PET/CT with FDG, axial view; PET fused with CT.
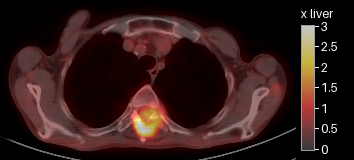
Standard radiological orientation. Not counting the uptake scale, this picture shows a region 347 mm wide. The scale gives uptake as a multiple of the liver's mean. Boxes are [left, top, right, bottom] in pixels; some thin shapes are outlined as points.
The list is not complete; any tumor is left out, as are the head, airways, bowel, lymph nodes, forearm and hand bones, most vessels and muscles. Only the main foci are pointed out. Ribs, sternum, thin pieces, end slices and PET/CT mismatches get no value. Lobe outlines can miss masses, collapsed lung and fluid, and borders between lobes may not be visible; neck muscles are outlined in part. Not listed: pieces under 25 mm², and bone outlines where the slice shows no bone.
The slice passes through the chest.
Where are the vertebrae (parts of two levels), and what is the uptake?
At [132, 85, 158, 107] and [118, 110, 139, 130] and [149, 113, 157, 119]; mean uptake 0.5 times the liver's.
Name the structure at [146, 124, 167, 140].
Left deep back muscles.
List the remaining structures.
Sternum: [125, 16, 178, 34]
Right scapula: outline 29,83 40,88 39,103 44,114 71,133 79,135 79,138 57,128 47,137 39,133 43,122 36,99 28,88
Left ribs: [225, 70, 232, 93] and outline 159,107 161,107 163,114 171,122 188,131 195,131 195,133 187,134 171,130 160,116 and [212, 109, 225, 123]
Left scapula: outline 260,87 266,87 268,92 258,103 257,114 251,126 252,134 243,137 242,129 235,126 221,133 208,135 242,119 249,111 253,92; mean uptake 0.3 times the liver's
Right deep back muscles: [120, 124, 139, 139]
Left upper lobe: [153, 39, 226, 127]; mean uptake 0.1 times the liver's
Right ribs: [61, 63, 68, 80] and [62, 104, 71, 118] and outline 129,104 131,104 130,113 114,129 97,135 91,134 99,128 112,124 126,111
Right upper lobe: [65, 34, 149, 127]; mean uptake 0.2 times the liver's
A focus of increased uptake lies in the chest, near the midline, next to the spine and the left deep back muscles, at [133, 107, 162, 136]; peak above 3 times the liver's mean, the top of the scale. At the edge of a vertebra, degenerative change or muscle can take up FDG; infection, inflammation or a tumor can look the same.